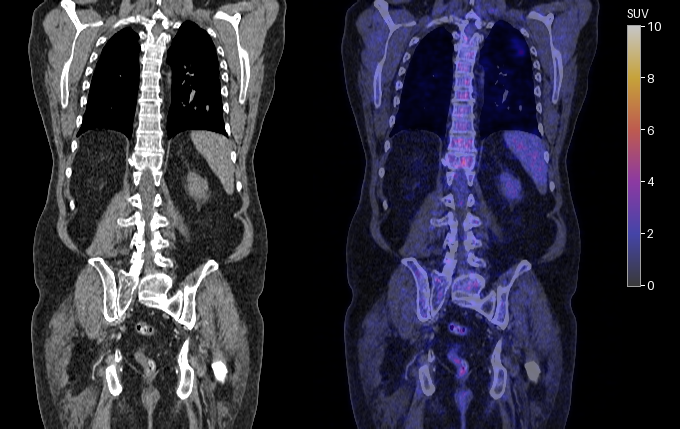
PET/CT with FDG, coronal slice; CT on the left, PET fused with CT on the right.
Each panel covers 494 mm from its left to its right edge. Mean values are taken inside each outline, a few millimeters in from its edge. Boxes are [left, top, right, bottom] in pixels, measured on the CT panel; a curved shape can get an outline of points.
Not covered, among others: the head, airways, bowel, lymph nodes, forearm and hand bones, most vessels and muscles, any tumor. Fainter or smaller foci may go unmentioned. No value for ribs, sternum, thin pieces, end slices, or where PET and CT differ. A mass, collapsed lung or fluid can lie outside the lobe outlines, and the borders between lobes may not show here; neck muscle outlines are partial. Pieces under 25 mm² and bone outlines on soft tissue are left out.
The plane lies in the back part of the trunk.
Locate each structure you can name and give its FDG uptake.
On this slice:
- Left kidney: [187, 172, 207, 199]; mean SUV 2.1
- Lower lobe of the left lung: [167, 36, 226, 138] and [180, 28, 182, 31]; mean SUV 0.7
- Lower lobe of the right lung: [78, 58, 138, 138]; mean SUV 0.6
- Upper lobe of the left lung: [177, 22, 216, 57]; mean SUV 0.7
- Upper lobe of the right lung: [100, 28, 139, 61]; mean SUV 0.5
- Spleen: [191, 131, 233, 194]; mean SUV 2.1
- Aorta: [167, 71, 172, 85]
- Left paraspinal muscles: [161, 0, 179, 18]; mean SUV 1.3
- Right paraspinal muscles: [134, 0, 153, 18]; mean SUV 1.1
- Left gluteus maximus: [236, 339, 246, 376] and [216, 403, 228, 421]; mean SUV 0.7
- Right gluteus maximus: [46, 302, 92, 426]; mean SUV 0.7
- Left gluteus medius: [197, 272, 242, 357]; mean SUV 0.9
- Right gluteus medius: [75, 264, 102, 321]; mean SUV 0.9
- Left iliopsoas muscle: [186, 275, 191, 282]
- Left iliac bone: outline 208,260 216,262 216,269 205,276 195,288 193,296 194,321 189,329 178,321 184,304 184,287 186,285 190,287 195,282 205,262; mean SUV 1.7
- Left pelvic bone: [176, 341, 192, 398]; mean SUV 1.2
- Right iliac bone: [89, 257, 117, 321]; mean SUV 1.9
- Right ischium: [106, 365, 121, 394]; mean SUV 1.0
- Right pelvic bone: [114, 350, 120, 362]
- Sacrum: [138, 275, 183, 319] and [116, 270, 138, 316]; mean SUV 1.6
- Left femur: [212, 360, 226, 381]; mean SUV 0.2
- Left scapula: outline 217,11 222,11 226,15 234,15 237,11 240,15 237,24 238,42 247,54 249,69 244,98 241,102 239,100 241,66 236,32 229,21 214,18; mean SUV 1.3
- Right scapula: outline 62,0 73,2 75,14 83,24 102,22 100,25 87,25 77,34 67,71 67,100 64,108 61,102 60,79 64,64 70,57 76,28 61,5; mean SUV 1.3
- Vertebrae (parts of 17 levels): [156, 0, 160, 5] and [153, 9, 165, 20] and [137, 15, 153, 27] and [162, 21, 172, 27] and [144, 28, 165, 50] and [142, 47, 162, 63] and [142, 62, 160, 76] and [142, 75, 160, 89] and [139, 88, 160, 102] and [139, 103, 160, 117] and [136, 118, 161, 134] and [134, 135, 162, 151] and [132, 152, 161, 169] and [153, 170, 161, 184] and [133, 172, 139, 184] and [128, 193, 141, 207] and [154, 193, 160, 205] and outline 135,212 138,212 138,220 143,221 143,231 141,232 141,241 139,243 138,229 134,222 127,226 120,226 117,222 117,219 127,219 and [150, 212, 167, 229] and [150, 230, 168, 250] and outline 134,232 136,232 137,244 141,245 142,242 144,242 143,250 139,253 139,259 137,256 136,245 133,243 131,246 129,246 and [130, 251, 143, 269] and [154, 253, 172, 265]; mean SUV 2.4
- Right ribs: [116, 17, 134, 25] and [139, 32, 145, 38] and [96, 37, 105, 46] and [141, 43, 143, 50] and [90, 52, 96, 61] and [85, 67, 91, 76] and [82, 81, 88, 89] and [81, 97, 85, 106] and [77, 116, 81, 126] and [72, 141, 76, 151] and [129, 159, 131, 164] and [65, 167, 70, 177] and [70, 200, 73, 209]
- Left ribs: [173, 22, 179, 27] and [208, 28, 214, 36] and [166, 34, 169, 42] and [217, 47, 223, 55] and [220, 62, 225, 68] and [222, 73, 227, 81] and [222, 86, 226, 96] and [224, 103, 227, 113] and [225, 124, 229, 134] and [231, 152, 235, 160] and [236, 182, 240, 190]